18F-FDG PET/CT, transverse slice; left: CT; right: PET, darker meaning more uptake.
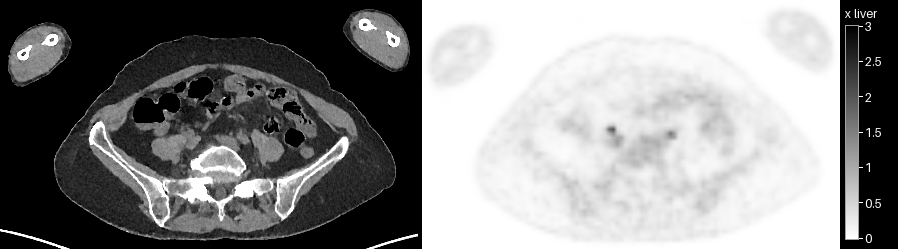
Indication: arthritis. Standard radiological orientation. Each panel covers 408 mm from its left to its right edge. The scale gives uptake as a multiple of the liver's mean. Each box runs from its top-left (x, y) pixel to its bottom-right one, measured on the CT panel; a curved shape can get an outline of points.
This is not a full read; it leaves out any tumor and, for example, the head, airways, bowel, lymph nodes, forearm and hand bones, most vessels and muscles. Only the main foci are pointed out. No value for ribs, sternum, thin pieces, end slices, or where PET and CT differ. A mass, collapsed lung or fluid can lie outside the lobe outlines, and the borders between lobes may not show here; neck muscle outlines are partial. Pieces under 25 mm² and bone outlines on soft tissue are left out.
The slice passes through the pelvis.
The left iliac artery is at (237, 132) to (249, 143). The right iliac artery is at (186, 129) to (195, 137). Left iliac vein: (216, 135) to (239, 150). Right iliac vein at (186, 137) to (198, 148). Left deep back muscles (226, 201) to (273, 230): mean uptake 0.3 times the liver's. Right deep back muscles, (173, 203) to (215, 231), mean uptake 0.3 times the liver's. Right gluteus maximus: (139, 206) to (145, 213). Left gluteus medius at (300, 166) to (330, 194). The right gluteus medius is at outline (96, 151) (110, 158) (136, 181) (141, 187) (145, 202) (127, 183) (100, 162) (94, 153). Left psoas (251, 132) to (281, 160): mean uptake 0.2 times the liver's. Right psoas, (153, 135) to (184, 159), mean uptake 0.3 times the liver's. Right iliacus: (128, 158) to (155, 173). Left ilium, outline (343, 136) (348, 137) (345, 155) (306, 179) (297, 191) (293, 210) (281, 219) (275, 211) (278, 180) (300, 173) (316, 163), mean uptake 0.5 times the liver's. Right ilium, outline (97, 120) (104, 123) (111, 147) (129, 165) (159, 180) (170, 211) (163, 227) (149, 213) (148, 197) (134, 177) (96, 145) (89, 144) (89, 130), mean uptake 0.4 times the liver's. Sacrum, outline (201, 174) (218, 179) (236, 177) (233, 182) (205, 186) (206, 195) (217, 202) (233, 196) (241, 180) (273, 180) (274, 187) (260, 196) (234, 196) (223, 206) (222, 218) (218, 218) (218, 208) (211, 202) (197, 198) (188, 201) (168, 193) (161, 185) (164, 179) (187, 179), mean uptake 0.5 times the liver's. The vertebra is at (191, 146) to (245, 173), mean uptake 0.7 times the liver's.